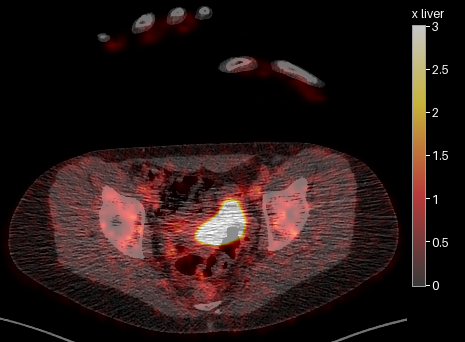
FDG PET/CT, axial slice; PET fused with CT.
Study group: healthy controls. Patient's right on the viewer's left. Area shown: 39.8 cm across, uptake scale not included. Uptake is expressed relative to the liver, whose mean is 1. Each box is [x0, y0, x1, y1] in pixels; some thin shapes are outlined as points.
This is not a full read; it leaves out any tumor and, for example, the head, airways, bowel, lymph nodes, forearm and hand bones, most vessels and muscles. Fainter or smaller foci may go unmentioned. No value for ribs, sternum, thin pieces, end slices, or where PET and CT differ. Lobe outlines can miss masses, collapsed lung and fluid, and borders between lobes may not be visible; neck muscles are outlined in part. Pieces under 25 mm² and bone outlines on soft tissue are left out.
The slice passes through the pelvis.
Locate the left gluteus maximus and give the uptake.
Outline 348,225 348,248 338,261 297,282 262,307 250,311 231,310 231,303 249,286 286,260 310,251; mean uptake 0.2 times the liver's.
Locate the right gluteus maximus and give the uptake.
Outline 59,240 145,275 184,311 178,316 165,313 118,288 71,270 60,259; mean uptake 0.2 times the liver's.
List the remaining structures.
Right ilium and acetabulum: [100, 186, 144, 258]; mean uptake 0.7 times the liver's
Right external iliac or femoral artery: [134, 177, 142, 185]
Right gluteus medius: [49, 182, 93, 251]; mean uptake 0.3 times the liver's
Left external iliac or femoral artery: [260, 169, 268, 179]
Right external iliac or femoral vein: [142, 186, 150, 199]
Left ilium and acetabulum: [262, 177, 308, 250]; mean uptake 0.7 times the liver's
Left gluteus minimus: [302, 175, 322, 239]; mean uptake 0.3 times the liver's
Left gluteus medius: [313, 165, 353, 242]; mean uptake 0.3 times the liver's
Right gluteus minimus: outline 83,188 90,198 99,228 111,248 105,247 95,237 83,217 80,210 80,192; mean uptake 0.3 times the liver's
Left external iliac or femoral vein: [249, 177, 262, 197]
Coccyx or lowest sacrum: [196, 302, 219, 310]
Left iliopsoas: [263, 157, 311, 188]; mean uptake 0.2 times the liver's
Right iliopsoas: [92, 165, 142, 197]; mean uptake 0.3 times the liver's
Further areas of uptake in the abdomen or pelvis: [195, 200, 245, 245]; peak over 3 x liver, where the scale ends.